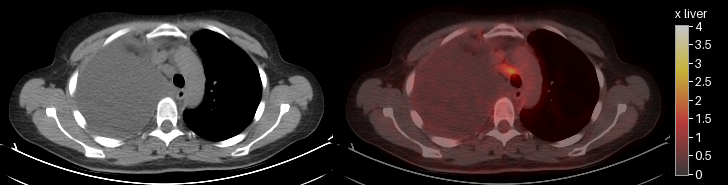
FDG PET/CT, axial slice; left: CT; right: fused PET/CT.
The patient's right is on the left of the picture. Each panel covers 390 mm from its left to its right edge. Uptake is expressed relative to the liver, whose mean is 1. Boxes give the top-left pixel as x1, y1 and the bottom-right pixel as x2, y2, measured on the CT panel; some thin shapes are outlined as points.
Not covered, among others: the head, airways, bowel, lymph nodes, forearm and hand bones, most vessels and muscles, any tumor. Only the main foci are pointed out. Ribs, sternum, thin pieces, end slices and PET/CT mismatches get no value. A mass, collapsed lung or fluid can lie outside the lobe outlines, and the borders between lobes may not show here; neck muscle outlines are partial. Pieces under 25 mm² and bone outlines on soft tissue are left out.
The slice passes through the chest.
Left lower lobe at outline 183,114 205,127 233,135 222,140 210,140 198,135 188,126. The left upper lobe is at x1=184 y1=31 x2=260 y2=135, mean uptake 0.2 times the liver's. Aorta x1=177 y1=50 x2=204 y2=105: mean uptake 0.8 times the liver's. Left deep back muscles x1=170 y1=137 x2=196 y2=154: mean uptake 0.3 times the liver's. The right deep back muscles are at x1=138 y1=137 x2=164 y2=154, mean uptake 0.4 times the liver's. Left scapula at outline 282,104 287,104 288,109 282,114 277,124 255,141 246,153 233,154 238,148 248,145 275,124. The right scapula is at outline 49,108 54,108 59,124 67,133 89,146 102,150 104,155 86,155 83,146 64,133 56,120 47,114 46,110. Sternum: x1=148 y1=24 x2=185 y2=38. Vertebra: x1=157 y1=99 x2=176 y2=125 and x1=144 y1=130 x2=182 y2=143. The right ribs are at x1=104 y1=29 x2=126 y2=44 and x1=70 y1=74 x2=76 y2=94 and x1=74 y1=111 x2=85 y2=127 and x1=96 y1=137 x2=119 y2=146. The left ribs are at x1=207 y1=25 x2=228 y2=37 and x1=259 y1=68 x2=265 y2=87 and x1=255 y1=103 x2=263 y2=120 and x1=217 y1=135 x2=243 y2=146.
Focal uptake in the chest, near the midline, next to the aorta, at x1=165 y1=65 x2=180 y2=77: peak uptake 2.2 times the liver's mean.